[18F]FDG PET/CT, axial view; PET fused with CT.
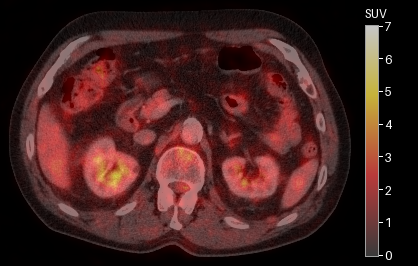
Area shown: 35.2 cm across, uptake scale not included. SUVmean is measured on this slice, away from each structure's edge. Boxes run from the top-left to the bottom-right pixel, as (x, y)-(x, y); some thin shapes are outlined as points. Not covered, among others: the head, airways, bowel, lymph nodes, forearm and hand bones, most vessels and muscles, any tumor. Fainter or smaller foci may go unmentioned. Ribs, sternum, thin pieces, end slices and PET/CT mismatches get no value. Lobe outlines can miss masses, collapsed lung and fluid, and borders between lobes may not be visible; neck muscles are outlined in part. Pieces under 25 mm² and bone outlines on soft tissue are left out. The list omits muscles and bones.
The slice passes through the abdomen.
[{"structure": "left adrenal gland", "location": "(219, 132)-(238, 141)"}, {"structure": "left kidney", "location": "(222, 156)-(277, 197)", "uptake": "SUVmean 2.1"}, {"structure": "right kidney", "location": "(84, 138)-(137, 197)", "uptake": "SUVmean 2.9"}, {"structure": "liver", "location": "(36, 102)-(71, 189)", "uptake": "SUVmean 2.2"}, {"structure": "pancreas", "location": "(141, 89)-(171, 117)", "uptake": "SUVmean 2.0"}, {"structure": "spleen", "location": "(281, 159)-(317, 208)", "uptake": "SUVmean 1.9"}, {"structure": "stomach", "location": "(135, 73)-(158, 88)"}, {"structure": "aorta", "location": "(181, 121)-(201, 143)", "uptake": "SUVmean 1.8"}, {"structure": "inferior vena cava", "location": "(133, 130)-(155, 145)", "uptake": "SUVmean 1.5"}, {"structure": "portal and splenic vein", "location": "(150, 98)-(183, 118)"}]
Increased uptake in or close to the right kidney lies at (110, 170)-(123, 184); peak SUV 5.1 in this picture.